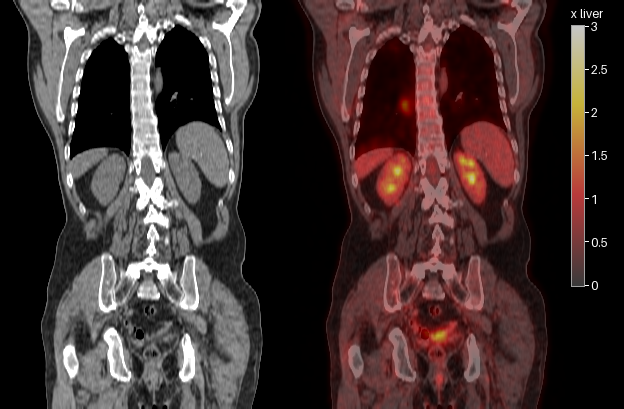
[18F]FDG PET/CT, coronal view; CT on the left, PET fused with CT on the right.
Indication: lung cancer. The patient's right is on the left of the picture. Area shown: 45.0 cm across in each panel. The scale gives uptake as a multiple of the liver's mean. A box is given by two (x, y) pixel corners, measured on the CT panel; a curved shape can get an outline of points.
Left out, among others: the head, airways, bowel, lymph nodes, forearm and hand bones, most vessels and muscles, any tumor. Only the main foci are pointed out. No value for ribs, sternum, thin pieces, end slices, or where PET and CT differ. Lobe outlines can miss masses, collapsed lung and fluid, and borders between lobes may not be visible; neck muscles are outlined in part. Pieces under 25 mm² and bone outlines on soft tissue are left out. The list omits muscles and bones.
The plane lies in the back part of the trunk.
Left kidney (168, 153)-(200, 205): mean uptake 1.4 times the liver's. Right kidney, (91, 153)-(125, 205), mean uptake 1.4 times the liver's. Liver (72, 147)-(107, 177): here 1.0 times the whole liver's mean. Left lower lobe (156, 37)-(220, 149): mean uptake 0.3 times the liver's. The right lower lobe is at (70, 66)-(130, 155), mean uptake 0.3 times the liver's. Left upper lobe (166, 25)-(208, 68): mean uptake 0.2 times the liver's. The right upper lobe is at (83, 37)-(129, 77), mean uptake 0.2 times the liver's. The spleen is at (175, 122)-(229, 186), mean uptake 0.8 times the liver's. Aorta at (154, 66)-(164, 96).
On PET there is increased uptake at (177, 159)-(180, 161), (183, 175)-(189, 183) and (184, 162)-(187, 164), in or next to the left kidney (brightest of these: peak uptake 2.6 times the liver's mean). Increased uptake in or close to the right kidney lies at (103, 184)-(108, 189) and (110, 169)-(115, 174); highest among them: peak uptake 2.5 times the liver's mean.
There is a focus of increased uptake in the right lung field, in or next to the right lower lobe (peak uptake 1.7 times the liver's mean), at (117, 100)-(122, 108).
There is also increased uptake at (151, 334)-(156, 336) (peak uptake 2.1 times the liver's mean).